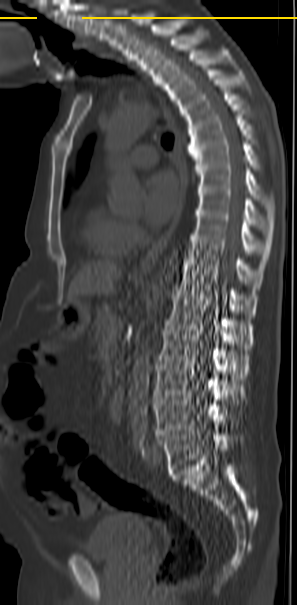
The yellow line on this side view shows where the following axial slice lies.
The slice is at C4.
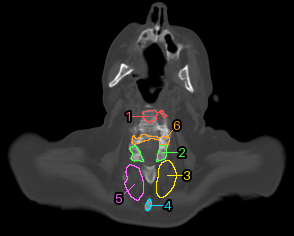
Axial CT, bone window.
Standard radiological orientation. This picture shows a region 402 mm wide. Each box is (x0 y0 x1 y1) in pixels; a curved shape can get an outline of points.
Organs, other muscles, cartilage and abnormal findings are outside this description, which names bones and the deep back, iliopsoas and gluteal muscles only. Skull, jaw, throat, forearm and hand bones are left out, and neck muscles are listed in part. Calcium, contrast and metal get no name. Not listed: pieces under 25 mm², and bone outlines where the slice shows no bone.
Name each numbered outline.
1: C3 vertebra
2: C6 vertebra
3: left deep back muscles (part)
4: T1 vertebra
5: right deep back muscles (part)
6: C5 vertebra
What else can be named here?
C4 vertebra: (133 122 167 132)
Part of C7: (142 166 155 183)